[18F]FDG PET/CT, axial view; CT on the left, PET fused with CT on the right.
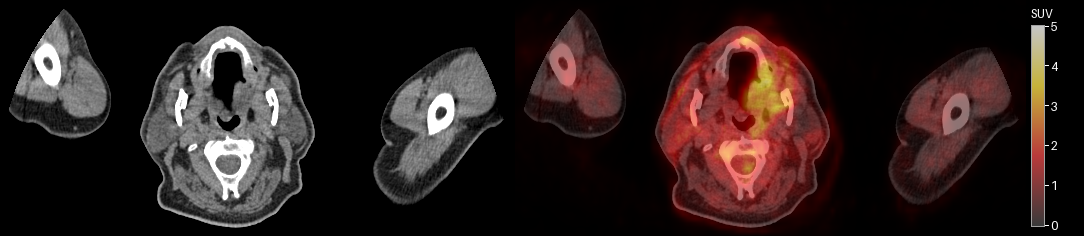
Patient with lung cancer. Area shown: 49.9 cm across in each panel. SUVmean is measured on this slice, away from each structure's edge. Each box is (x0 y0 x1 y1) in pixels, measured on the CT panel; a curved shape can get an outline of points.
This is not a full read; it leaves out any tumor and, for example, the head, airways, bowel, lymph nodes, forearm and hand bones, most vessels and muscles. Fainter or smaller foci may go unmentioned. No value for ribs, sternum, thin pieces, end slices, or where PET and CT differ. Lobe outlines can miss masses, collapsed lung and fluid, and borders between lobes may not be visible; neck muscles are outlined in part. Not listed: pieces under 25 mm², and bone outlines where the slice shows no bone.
Level of the upper cervical spine.
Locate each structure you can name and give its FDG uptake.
Outlined structures:
Left humerus: (427 94 453 135); SUVmean about 0.5
Right humerus: (35 44 60 87); SUVmean about 1.0
Cervical vertebrae (parts of two levels): (208 139 251 198) and (205 141 211 154) and (188 144 196 151); SUVmean about 2.0
An area of increased uptake lies at the level of the upper neck, left of the midline, in front of the spine, covering (229 60 276 137); peak SUV 3.9 in this picture. A focus of increased uptake lies at the level of the upper neck, over 4 cm in front of the spine, near the midline, at (225 36 237 44); peak SUV 3.1 in this picture.